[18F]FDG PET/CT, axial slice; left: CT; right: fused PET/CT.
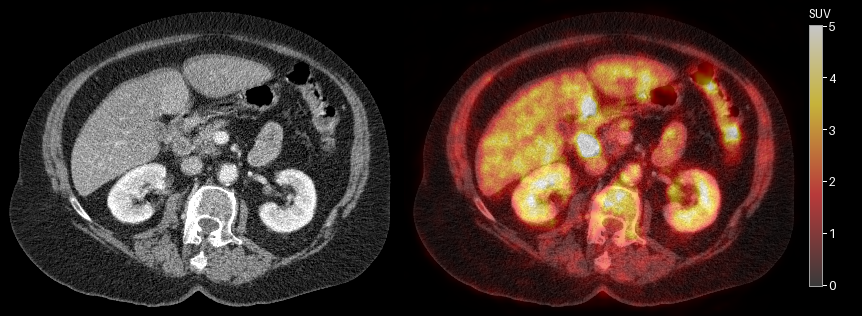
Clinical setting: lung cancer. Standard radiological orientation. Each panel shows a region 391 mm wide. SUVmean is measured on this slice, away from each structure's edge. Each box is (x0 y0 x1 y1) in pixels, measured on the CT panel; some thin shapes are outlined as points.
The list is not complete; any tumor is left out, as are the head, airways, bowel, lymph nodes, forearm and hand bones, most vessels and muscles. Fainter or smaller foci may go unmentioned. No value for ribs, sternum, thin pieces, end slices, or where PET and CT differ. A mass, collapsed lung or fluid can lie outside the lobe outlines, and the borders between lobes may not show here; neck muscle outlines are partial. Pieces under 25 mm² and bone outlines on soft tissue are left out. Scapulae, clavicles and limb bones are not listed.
Abdominal level.
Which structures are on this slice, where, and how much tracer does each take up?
| Structure | Location | Uptake |
|---|---|---|
| gallbladder | (156 121 165 137) | - |
| left kidney | (259 169 316 233) | SUVmean 3.4, above the liver |
| right kidney | (108 164 165 222) | SUVmean 3.7, above the liver |
| liver | outline 206,54 247,58 265,64 273,76 242,90 239,84 236,91 221,97 203,96 188,83 190,100 185,94 180,94 175,104 177,114 162,114 155,123 158,154 149,162 140,163 108,180 92,193 79,194 71,176 71,152 80,129 96,107 125,81 159,67 175,67 181,74 188,58 | SUVmean 2.8 outside the focus |
| pancreas | (193 120 227 154) | SUVmean 1.7, below the liver |
| stomach | (210 83 279 113) | SUVmean 1.4; within 1 cm of its outline or inside it: peak SUV 4.5 in this picture |
| aorta | (217 164 236 183) | SUVmean 2.8, similar to the liver |
| inferior vena cava | (180 157 202 174) | SUVmean 2.3, below the liver |
| portal and splenic vein | (213 132 224 142) | - |
| left deep back muscles | (210 246 265 282) | SUVmean 1.2 |
| right deep back muscles | (137 235 190 274) | SUVmean 1.0 |
| left psoas | (239 203 245 231) | - |
| right psoas | (163 194 178 222) | SUVmean 1.0 |
| vertebrae (parts of two levels) | (183 186 241 245) and (191 232 201 243) and (208 238 218 245) and (191 252 205 270) | SUVmean 3.0 outside the foci |
| right rib | (70 198 90 220) | - |
Increased uptake in or close to the left kidney lies at (296 182 304 204); peak above SUV 5, the top of the scale. On PET there is increased uptake at (122 193 131 207) and (129 175 153 188), in or next to the right kidney (highest among them: peak above SUV 5, the top of the scale).
A focus of increased uptake lies in the spine, at (212 192 219 201); peak above SUV 5, the top of the scale. There is a focus of increased uptake in the spine (peak above SUV 5, the top of the scale), at (200 199 209 206). There is a focus of increased uptake over the liver (peak SUV 4.4 in this picture), at (143 147 148 152).
Further areas of uptake in the abdomen or pelvis: (173 133 194 156), (178 96 188 118), (323 127 333 138) and (304 83 308 89); highest among them: peak above SUV 5, the top of the scale.